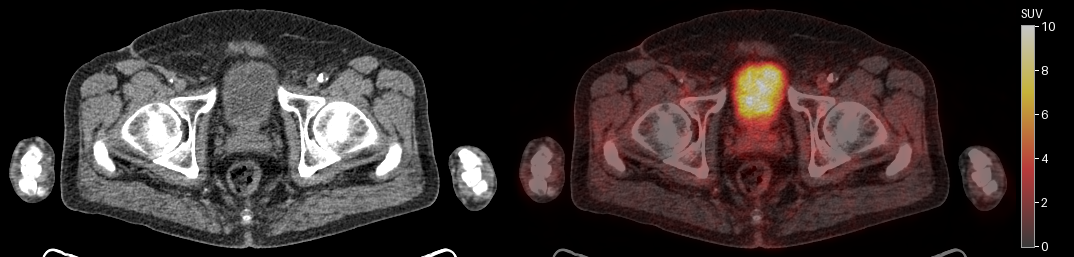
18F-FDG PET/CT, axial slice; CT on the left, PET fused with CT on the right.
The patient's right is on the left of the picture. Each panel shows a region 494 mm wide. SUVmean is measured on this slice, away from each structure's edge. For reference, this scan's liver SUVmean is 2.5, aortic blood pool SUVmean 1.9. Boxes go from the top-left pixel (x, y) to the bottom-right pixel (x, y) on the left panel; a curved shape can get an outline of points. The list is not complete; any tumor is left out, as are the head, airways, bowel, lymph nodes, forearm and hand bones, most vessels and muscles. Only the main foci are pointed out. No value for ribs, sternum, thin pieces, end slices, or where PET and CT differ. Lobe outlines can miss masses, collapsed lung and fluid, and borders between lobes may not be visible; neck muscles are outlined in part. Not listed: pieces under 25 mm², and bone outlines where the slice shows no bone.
The slice passes through the pelvis.
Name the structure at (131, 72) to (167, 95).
Right iliopsoas, SUVmean about 1.0.
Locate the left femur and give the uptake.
At (313, 101) to (380, 155) and (377, 143) to (401, 175); SUVmean about 0.7.
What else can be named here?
Urinary bladder: (222, 62) to (276, 128); peak over SUV 10, where the scale ends
Right femur: (119, 102) to (181, 157) and (93, 140) to (114, 171); SUVmean about 0.6
Right hip bone around the acetabulum: outline (213, 88) (216, 90) (215, 103) (199, 116) (195, 125) (196, 177) (185, 177) (181, 172) (156, 163) (154, 155) (181, 144) (188, 134) (187, 121) (173, 107) (175, 114) (168, 107) (173, 107) (171, 99) (206, 95); SUVmean about 1.2
Coccyx or lowest sacrum: (244, 215) to (250, 221)
Left gluteus maximus: (271, 170) to (420, 231); SUVmean about 0.6
Left iliopsoas: (328, 70) to (364, 98); SUVmean about 0.9
Right gluteus maximus: outline (85, 172) (92, 172) (105, 181) (141, 185) (160, 195) (193, 199) (218, 213) (224, 228) (207, 231) (150, 212) (94, 200) (83, 194) (80, 187) (80, 178); SUVmean about 0.7
Right external iliac or femoral vein: (174, 79) to (186, 91)
Left femoral vein: (307, 75) to (318, 89)
Right gluteus medius: (80, 112) to (99, 149); SUVmean about 1.5
Left femoral artery: (317, 72) to (329, 81)
Right external iliac or femoral artery: (167, 72) to (175, 81)
Left hip bone around the acetabulum: outline (279, 85) (296, 95) (324, 99) (323, 106) (307, 122) (307, 135) (336, 152) (340, 158) (320, 167) (309, 177) (299, 174) (299, 122) (292, 112) (280, 106) (276, 95); SUVmean about 1.2